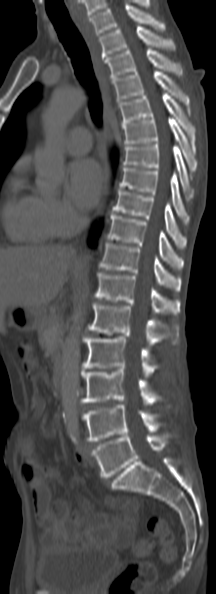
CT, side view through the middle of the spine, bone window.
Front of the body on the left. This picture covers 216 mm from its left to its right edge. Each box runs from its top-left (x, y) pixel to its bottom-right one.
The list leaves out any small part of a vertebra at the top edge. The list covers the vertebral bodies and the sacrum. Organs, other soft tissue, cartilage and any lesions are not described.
The vertebral bodies shown are:
C7: (86, 0) to (105, 11) (cut by the top edge)
T1: (93, 12) to (113, 32)
T2: (102, 33) to (124, 53)
T3: (108, 54) to (133, 75)
T4: (114, 75) to (143, 98)
T5: (121, 99) to (150, 122)
T6: (124, 120) to (156, 143)
T7: (125, 147) to (157, 167)
T8: (124, 168) to (157, 191)
T9: (116, 192) to (151, 215)
T10: (109, 216) to (146, 242)
T11: (103, 244) to (138, 269)
T12: (98, 273) to (135, 299)
L1: (92, 306) to (129, 332)
L2: (88, 336) to (124, 365)
L3: (86, 371) to (123, 401)
L4: (86, 405) to (126, 440)
L5: (95, 438) to (135, 476)
Sacrum and coccyx: (111, 456) to (201, 581)